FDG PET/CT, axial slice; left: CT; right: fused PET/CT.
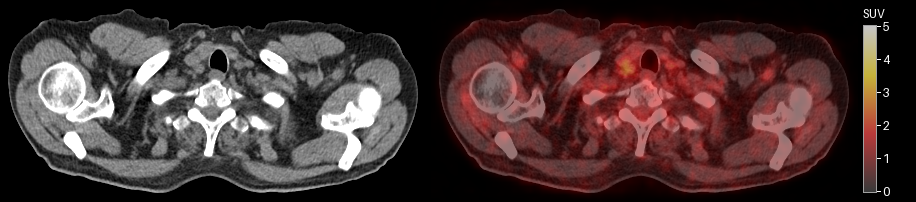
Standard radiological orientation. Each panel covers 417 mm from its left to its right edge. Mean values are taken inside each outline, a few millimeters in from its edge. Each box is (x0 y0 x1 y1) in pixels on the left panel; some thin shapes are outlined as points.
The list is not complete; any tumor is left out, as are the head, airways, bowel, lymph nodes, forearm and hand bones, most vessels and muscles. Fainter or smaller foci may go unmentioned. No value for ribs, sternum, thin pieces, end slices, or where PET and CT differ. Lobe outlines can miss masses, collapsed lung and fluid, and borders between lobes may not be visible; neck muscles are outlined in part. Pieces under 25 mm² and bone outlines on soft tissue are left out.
The slice passes through the thoracic inlet.
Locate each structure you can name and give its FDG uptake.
| Structure | Location | Uptake |
|---|---|---|
| left thyroid lobe | (217 44 238 59) | - |
| right thyroid lobe | (200 42 216 59) | - |
| left deep back muscles | (218 127 247 154) | SUVmean 1.0 |
| right deep back muscles | (176 124 203 151) | SUVmean 0.9 |
| left clavicle | (260 50 288 74) | SUVmean 0.8 |
| right clavicle | (135 50 169 86) | SUVmean 0.7 |
| left humerus | (353 87 381 116) | SUVmean 0.6 |
| right humerus | (38 62 85 114) | SUVmean 0.4 |
| left scapula | (322 101 375 169) | SUVmean 0.8 |
| right scapula | (63 89 113 122) and (63 131 85 157) | SUVmean 0.7 |
| vertebrae (parts of two levels) | (195 81 229 106) and (188 108 198 114) and (222 110 234 117) and outline 190,113 200,113 208,121 215,121 221,115 232,116 218,128 211,155 205,154 207,131 200,121 190,118 and (173 116 187 129) and (232 118 247 130) | SUVmean 1.1 |
| right rib | (153 91 174 103) | - |
| left ribs | (263 93 283 106) and (249 117 267 128) | - |